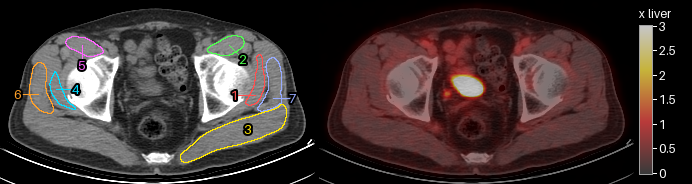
18F-FDG PET/CT, transverse slice; left: CT; right: fused PET/CT.
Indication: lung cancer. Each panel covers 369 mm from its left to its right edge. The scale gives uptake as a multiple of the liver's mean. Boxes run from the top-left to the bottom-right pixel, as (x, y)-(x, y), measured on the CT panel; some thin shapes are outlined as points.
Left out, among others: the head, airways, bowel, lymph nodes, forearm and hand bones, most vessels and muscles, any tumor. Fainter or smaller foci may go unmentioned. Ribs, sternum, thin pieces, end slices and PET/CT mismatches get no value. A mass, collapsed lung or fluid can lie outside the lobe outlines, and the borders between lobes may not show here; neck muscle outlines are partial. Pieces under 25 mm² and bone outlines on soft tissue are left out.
The slice passes through the pelvis.
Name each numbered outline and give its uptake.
1: left gluteus minimus, mean uptake 0.3 times the liver's
2: left iliopsoas, mean uptake 0.3 times the liver's
3: left gluteus maximus, mean uptake 0.3 times the liver's
4: right gluteus minimus, mean uptake 0.3 times the liver's
5: right iliopsoas, mean uptake 0.4 times the liver's
6: right gluteus medius, mean uptake 0.3 times the liver's
7: left gluteus medius, mean uptake 0.3 times the liver's
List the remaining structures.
Urinary bladder: (141, 84)-(156, 91)
Left external iliac or femoral artery: (202, 38)-(210, 45)
Right external iliac or femoral artery: (101, 41)-(109, 47)
Left external iliac or femoral vein: (195, 44)-(202, 54)
Right external iliac or femoral vein: (108, 45)-(117, 56)
Right gluteus maximus: outline (31, 104) (44, 114) (85, 124) (109, 134) (131, 151) (136, 161) (125, 164) (92, 150) (61, 144) (42, 136) (27, 124) (26, 113); mean uptake 0.3 times the liver's
Left hip bone around the acetabulum: (195, 54)-(242, 121); mean uptake 0.3 times the liver's
Right ilium and acetabulum: (70, 56)-(117, 121); mean uptake 0.3 times the liver's
Coccyx or lowest sacrum: (145, 154)-(171, 162)
Left femur: (213, 62)-(246, 99); mean uptake 0.1 times the liver's
Right femur: (67, 67)-(99, 97); mean uptake 0.2 times the liver's